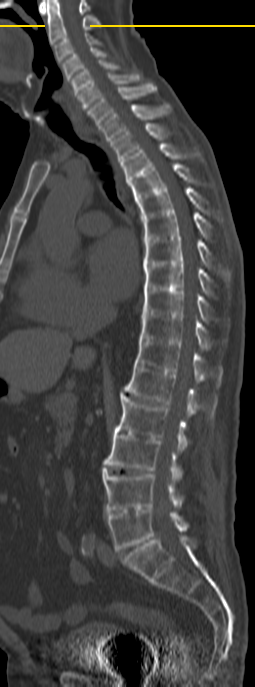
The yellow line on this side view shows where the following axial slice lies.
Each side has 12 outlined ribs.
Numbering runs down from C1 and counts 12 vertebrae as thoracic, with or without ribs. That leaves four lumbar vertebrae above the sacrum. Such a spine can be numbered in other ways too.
The line runs through the body of C2.
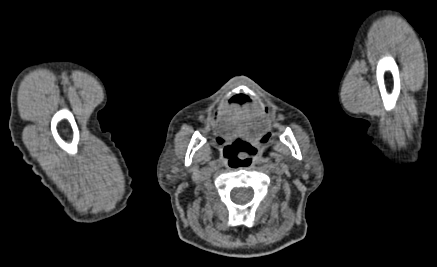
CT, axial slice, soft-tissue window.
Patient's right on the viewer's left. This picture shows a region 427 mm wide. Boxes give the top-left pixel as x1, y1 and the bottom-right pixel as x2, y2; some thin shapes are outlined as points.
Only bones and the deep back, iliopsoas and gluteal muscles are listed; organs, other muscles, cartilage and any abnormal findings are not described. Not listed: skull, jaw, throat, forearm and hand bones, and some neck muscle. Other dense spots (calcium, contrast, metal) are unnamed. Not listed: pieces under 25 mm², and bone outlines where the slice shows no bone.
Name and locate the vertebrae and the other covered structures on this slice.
On this slice:
C2 vertebra: x1=215 y1=170 x2=268 y2=226
Left humerus: x1=377 y1=56 x2=399 y2=111
Right humerus: x1=51 y1=110 x2=79 y2=155